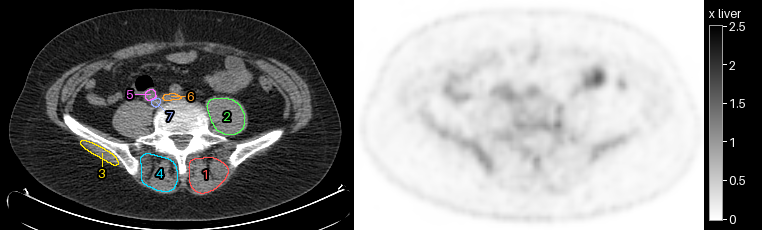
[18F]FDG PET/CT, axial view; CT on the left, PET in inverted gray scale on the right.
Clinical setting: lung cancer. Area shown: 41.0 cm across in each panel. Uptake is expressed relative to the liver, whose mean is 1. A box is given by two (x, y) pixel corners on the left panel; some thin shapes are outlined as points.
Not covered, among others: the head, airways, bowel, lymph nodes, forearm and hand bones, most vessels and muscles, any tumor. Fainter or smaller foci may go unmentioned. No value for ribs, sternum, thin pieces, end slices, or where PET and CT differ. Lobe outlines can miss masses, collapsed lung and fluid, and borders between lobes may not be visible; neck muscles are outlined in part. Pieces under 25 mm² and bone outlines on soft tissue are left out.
Level of the iliac crests.
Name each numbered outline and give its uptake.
1: left deep back muscles, mean uptake 0.3 times the liver's
2: left psoas, mean uptake 0.2 times the liver's
3: right gluteus medius
4: right deep back muscles, mean uptake 0.3 times the liver's
5: right iliac artery
6: left common iliac vein
7: right common iliac vein
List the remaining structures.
Left common iliac artery: (170, 84)-(181, 93)
Right psoas: (113, 102)-(152, 135); mean uptake 0.3 times the liver's
Right iliacus: (100, 133)-(113, 139)
Left ilium: outline (275, 131) (281, 133) (272, 143) (236, 165) (231, 162) (230, 157) (237, 145); mean uptake 0.7 times the liver's
Right ilium: outline (68, 116) (92, 133) (108, 141) (126, 145) (137, 162) (136, 171) (130, 173) (110, 150) (74, 132) (64, 120); mean uptake 0.8 times the liver's
Vertebra: outline (166, 107) (186, 108) (203, 114) (207, 129) (225, 139) (210, 145) (194, 144) (194, 149) (185, 156) (185, 170) (181, 173) (178, 161) (168, 146) (160, 148) (158, 143) (146, 144) (137, 140) (155, 131) (155, 118); mean uptake 0.7 times the liver's